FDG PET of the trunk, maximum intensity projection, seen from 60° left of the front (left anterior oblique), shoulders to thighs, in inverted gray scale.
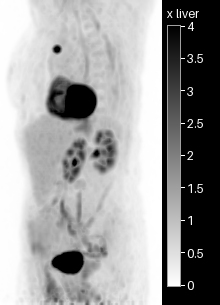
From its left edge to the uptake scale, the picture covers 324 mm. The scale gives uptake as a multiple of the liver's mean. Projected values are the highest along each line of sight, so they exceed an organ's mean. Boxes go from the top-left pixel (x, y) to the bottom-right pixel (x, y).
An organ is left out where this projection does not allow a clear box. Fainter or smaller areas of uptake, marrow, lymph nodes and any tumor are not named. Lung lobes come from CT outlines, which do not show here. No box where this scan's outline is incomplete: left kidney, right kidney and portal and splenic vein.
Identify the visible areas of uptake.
From top to bottom:
- Heart: (43, 74) to (97, 122); peak above the display maximum of 4 x liver
- Bladder: (46, 247) to (87, 275); peak above the display maximum of 4 x liver
A focus of increased uptake lies in the right lung field, in or next to the upper lobe of the right lung, at (51, 45) to (61, 54); peak above the display maximum of 4 x liver. Focal uptake over the right paraspinal muscles, at (106, 42) to (111, 60): up to 1.5 x liver.
Further areas of uptake project over the abdomen or pelvis at (59, 199) to (76, 235), (45, 277) to (56, 297), (99, 247) to (107, 255), (81, 269) to (89, 278) and (87, 242) to (93, 252); highest among them: up to 2.7 x liver.